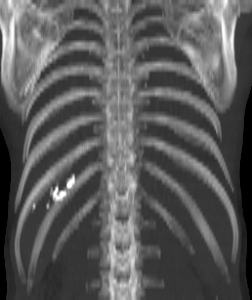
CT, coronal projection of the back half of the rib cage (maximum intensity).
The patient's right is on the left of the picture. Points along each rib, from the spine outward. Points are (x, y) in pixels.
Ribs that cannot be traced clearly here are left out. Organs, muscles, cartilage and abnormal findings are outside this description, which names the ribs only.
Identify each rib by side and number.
Right 4th rib: (85, 3)
Left 4th rib: (144, 5) (163, 2)
Right 5th rib: (87, 24) (68, 29)
Left 5th rib: (145, 20)
Right 6th rib: (88, 45) (68, 47) (48, 63)
Left 6th rib: (146, 41) (167, 41)
Right 7th rib: (88, 69) (69, 70) (48, 80)
Left 7th rib: (148, 66) (168, 66) (189, 72)
Right 8th rib: (91, 91) (69, 96) (48, 111)
Left 8th rib: (148, 93) (169, 93) (189, 99)
Right 9th rib: (89, 118) (68, 127) (48, 141)
Left 9th rib: (148, 117) (168, 120) (189, 132)
Right 10th rib: (89, 143) (69, 160) (49, 178)
Left 10th rib: (148, 139) (169, 150) (190, 164)
Right 11th rib: (90, 169) (70, 190) (49, 217)
Left 11th rib: (149, 167) (170, 182) (191, 207)
Right 12th rib: (91, 203) (70, 226)
Left 12th rib: (149, 200) (170, 220) (191, 250)